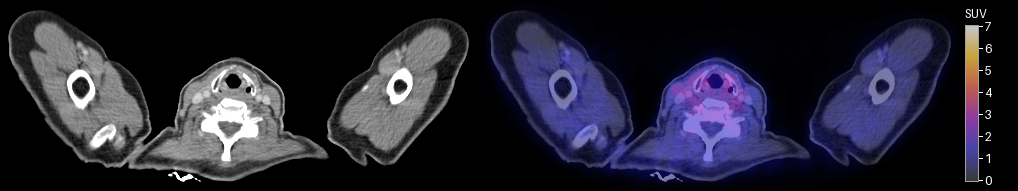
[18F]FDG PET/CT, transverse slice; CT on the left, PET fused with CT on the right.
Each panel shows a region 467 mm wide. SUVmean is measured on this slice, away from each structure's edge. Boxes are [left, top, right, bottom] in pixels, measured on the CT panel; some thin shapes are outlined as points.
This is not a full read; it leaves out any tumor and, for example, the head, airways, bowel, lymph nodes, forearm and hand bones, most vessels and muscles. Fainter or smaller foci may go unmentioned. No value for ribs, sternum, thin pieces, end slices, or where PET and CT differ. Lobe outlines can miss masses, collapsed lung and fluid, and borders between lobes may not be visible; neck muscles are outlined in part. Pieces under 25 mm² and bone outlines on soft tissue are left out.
The slice passes through the middle of the neck.
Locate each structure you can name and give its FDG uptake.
Left deep back muscles (part) [234, 140, 256, 159]: SUVmean about 1.2. The right deep back muscles (part) are at [195, 138, 219, 157], SUVmean about 1.3. Left humerus [386, 69, 411, 105]: SUVmean about 0.6. Right humerus [68, 70, 95, 110]: SUVmean about 0.6. Right scapula at [90, 125, 118, 148]. Cervical vertebrae (parts of two levels) at [222, 98, 244, 107] and outline 219,105 228,112 241,111 245,105 248,111 245,116 249,120 261,118 254,123 254,136 240,136 231,143 228,161 222,159 225,145 219,135 202,128 205,114 211,117 215,113 212,108.